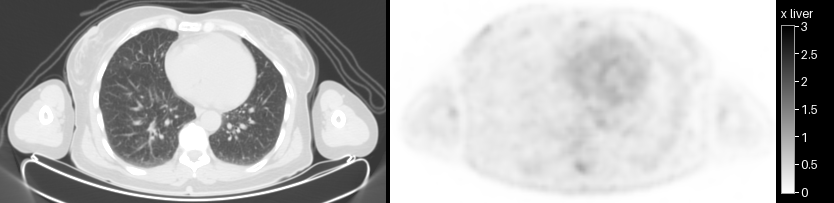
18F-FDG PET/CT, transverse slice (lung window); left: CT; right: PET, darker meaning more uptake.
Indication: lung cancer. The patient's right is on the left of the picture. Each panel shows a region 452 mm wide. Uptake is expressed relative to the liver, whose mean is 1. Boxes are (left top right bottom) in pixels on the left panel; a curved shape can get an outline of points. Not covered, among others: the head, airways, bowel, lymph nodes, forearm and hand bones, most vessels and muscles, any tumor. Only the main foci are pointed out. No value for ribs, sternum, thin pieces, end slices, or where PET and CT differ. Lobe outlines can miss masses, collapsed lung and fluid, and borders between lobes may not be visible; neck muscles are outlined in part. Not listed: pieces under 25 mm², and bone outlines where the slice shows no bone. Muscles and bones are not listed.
Thoracic level.
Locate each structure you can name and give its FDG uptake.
Left lower lobe (209 77 286 164): mean uptake 0.3 times the liver's. Right lower lobe, (99 68 195 167), mean uptake 0.3 times the liver's. Right middle lobe, (104 28 178 84), mean uptake 0.2 times the liver's. Left upper lobe at outline 241,39 256,46 270,59 281,76 268,77 254,86 257,65. Myocardium at outline 241,52 252,62 253,84 241,102 223,106 221,102 235,98 245,88 248,79 246,63 236,59 211,70 204,77 203,71 216,59. The left atrium is at (193 82 220 103), mean uptake 0.6 times the liver's. Right atrium, (163 48 201 95), mean uptake 0.6 times the liver's. Left ventricle, (205 60 247 101), mean uptake 0.7 times the liver's. Right ventricle (183 35 241 71): mean uptake 0.7 times the liver's. The aorta is at (200 110 220 131), mean uptake 0.7 times the liver's.